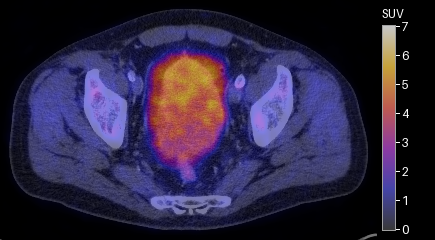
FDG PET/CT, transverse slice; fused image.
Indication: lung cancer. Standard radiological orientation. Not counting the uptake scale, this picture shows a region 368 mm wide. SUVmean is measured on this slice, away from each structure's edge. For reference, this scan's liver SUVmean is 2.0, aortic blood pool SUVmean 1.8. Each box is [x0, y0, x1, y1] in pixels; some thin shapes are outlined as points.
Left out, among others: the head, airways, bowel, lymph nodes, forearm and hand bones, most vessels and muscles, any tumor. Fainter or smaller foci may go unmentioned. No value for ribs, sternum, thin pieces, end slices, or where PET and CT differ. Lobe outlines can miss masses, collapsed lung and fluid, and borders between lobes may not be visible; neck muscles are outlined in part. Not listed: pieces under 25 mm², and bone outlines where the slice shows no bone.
The slice passes through the pelvis.
Anatomy and uptake:
Urinary bladder: [161, 57, 222, 124]; peak SUV 5.8 in this picture
Left iliac artery: [235, 74, 244, 87]
Right iliac artery: [128, 71, 135, 81]
Left iliac vein: [228, 86, 240, 102]
Right iliac vein: [132, 77, 143, 94]
Left gluteus maximus: outline 339,152 344,152 346,162 337,176 287,185 251,204 236,205 236,199 245,189 270,172; SUVmean 0.6
Right gluteus maximus: outline 33,140 51,154 92,169 105,179 131,189 146,200 151,210 139,213 78,185 41,175 31,161; SUVmean 0.7
Left gluteus medius: [272, 77, 344, 164]; SUVmean 1.0
Right gluteus medius: [31, 82, 75, 153] and [90, 155, 104, 165]; SUVmean 1.1
Left gluteus minimus: outline 302,71 314,79 311,110 294,134 279,141 279,135 289,124 298,105 298,75; SUVmean 0.9
Right gluteus minimus: outline 62,74 70,75 78,111 97,135 98,142 79,136 65,119 58,99; SUVmean 1.1
Left iliopsoas: outline 285,51 297,55 297,62 278,65 268,90 250,101 245,96 248,79 273,55; SUVmean 0.9
Right iliopsoas: [78, 54, 126, 94]; SUVmean 1.0
Left ilium: [250, 66, 292, 145]; SUVmean 1.4
Right ilium: [84, 69, 126, 148]; SUVmean 1.6
Sacrum: [150, 196, 231, 213]; SUVmean 0.9
Increased uptake in or close to the urinary bladder lies at [151, 56, 223, 138]; peak SUV 5.8 in this picture.